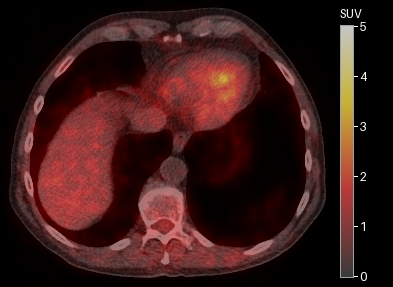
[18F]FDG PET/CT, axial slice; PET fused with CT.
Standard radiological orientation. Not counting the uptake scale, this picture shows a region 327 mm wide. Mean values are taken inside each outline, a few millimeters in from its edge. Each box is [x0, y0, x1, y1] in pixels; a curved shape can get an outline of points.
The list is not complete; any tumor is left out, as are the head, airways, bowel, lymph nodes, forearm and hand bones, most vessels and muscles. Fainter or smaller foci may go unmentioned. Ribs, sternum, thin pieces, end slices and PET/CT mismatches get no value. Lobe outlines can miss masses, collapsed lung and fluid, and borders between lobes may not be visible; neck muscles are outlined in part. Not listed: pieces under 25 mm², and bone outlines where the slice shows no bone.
Lower chest and upper abdomen.
The liver is at [38, 111, 107, 227], mean SUV 1.5. Lower lobe of the left lung, [185, 98, 304, 246], mean SUV 0.2. The lower lobe of the right lung is at outline 155,133 170,136 170,152 142,182 136,202 138,214 121,238 99,246 78,243 43,217 37,198 48,218 65,230 85,230 98,224 117,192 115,184 119,178 115,174 119,170 114,163 115,145 125,134 142,136 and outline 85,91 94,93 65,114 45,145 34,186 31,151 35,125 45,99 51,101 65,94, mean SUV 0.4. Middle lobe of the right lung [46, 42, 144, 100]: mean SUV 0.2. Upper lobe of the left lung, [251, 54, 293, 107], mean SUV 0.4. The heart muscle is at [195, 56, 253, 129], mean SUV 1.6. The left ventricle is at [225, 65, 244, 97]. Right ventricle, [165, 50, 233, 104], mean SUV 1.3. The aorta is at [160, 156, 187, 183], mean SUV 0.5. The IVC is at [132, 108, 165, 132], mean SUV 1.1. Left paraspinal muscles [171, 244, 233, 266]: mean SUV 1.0. Right paraspinal muscles [105, 242, 159, 264]: mean SUV 0.8. Vertebrae (parts of two levels), [140, 189, 192, 249] and [161, 253, 168, 263], mean SUV 1.2. Right ribs at [55, 58, 71, 77] and [34, 96, 42, 113] and [25, 133, 33, 152] and [25, 173, 33, 195] and [46, 225, 74, 246] and [111, 239, 130, 249]. Left ribs at [277, 64, 293, 84] and [300, 111, 308, 129] and [305, 150, 310, 170] and [297, 193, 307, 217] and [192, 231, 212, 246] and [245, 241, 271, 254].